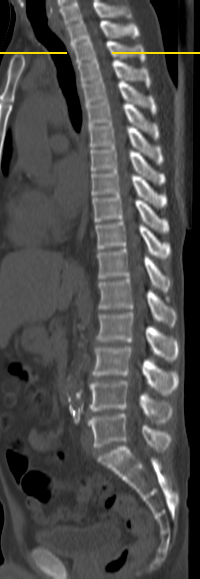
The yellow line on this side view shows where the following axial slice lies.
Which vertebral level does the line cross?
The slice is at T3.
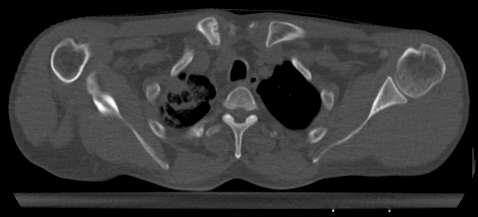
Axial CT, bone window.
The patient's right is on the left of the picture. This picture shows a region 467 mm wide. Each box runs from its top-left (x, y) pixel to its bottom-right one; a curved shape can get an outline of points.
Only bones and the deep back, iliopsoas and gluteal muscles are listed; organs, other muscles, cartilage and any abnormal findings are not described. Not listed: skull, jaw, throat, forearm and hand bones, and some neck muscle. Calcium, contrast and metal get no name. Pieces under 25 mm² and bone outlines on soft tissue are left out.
[{"structure": "T3 vertebra", "location": "(224, 87) to (256, 109) and outline (223, 118) (233, 119) (240, 124) (246, 119) (257, 119) (253, 125) (247, 126) (240, 136) (239, 157) (235, 155) (234, 130)"}, {"structure": "part of T4", "location": "(206, 126) to (219, 134) and (223, 115) to (233, 118) and (246, 115) to (256, 118)"}, {"structure": "left 1st rib", "location": "(292, 58) to (311, 80)"}, {"structure": "left 2nd rib", "location": "(321, 90) to (333, 109)"}, {"structure": "left 3rd rib", "location": "(307, 129) to (325, 141)"}, {"structure": "right 1st rib", "location": "(171, 49) to (193, 75)"}, {"structure": "right 2nd rib", "location": "(146, 84) to (159, 100)"}, {"structure": "right 3rd rib", "location": "(149, 121) to (165, 138)"}, {"structure": "right 4th rib", "location": "(184, 118) to (210, 137)"}, {"structure": "sternum", "location": "(229, 25) to (234, 33)"}, {"structure": "left clavicle", "location": "(266, 21) to (306, 46)"}, {"structure": "right clavicle", "location": "(194, 17) to (220, 44)"}, {"structure": "left humerus", "location": "(394, 44) to (445, 97)"}, {"structure": "right humerus", "location": "(50, 38) to (90, 83)"}, {"structure": "left scapula", "location": "outline (388, 76) (406, 96) (406, 101) (374, 114) (357, 132) (315, 162) (320, 150) (344, 138) (365, 120)"}, {"structure": "right scapula", "location": "outline (92, 73) (113, 97) (121, 115) (167, 165) (166, 168) (145, 150) (120, 119) (100, 113) (86, 88) (87, 78)"}, {"structure": "left deep back muscles", "location": "(244, 129) to (274, 158)"}, {"structure": "right deep back muscles", "location": "(200, 129) to (233, 157)"}]